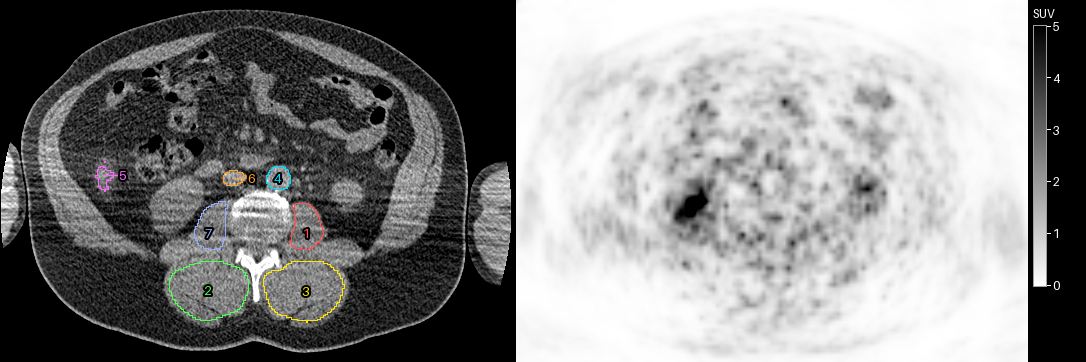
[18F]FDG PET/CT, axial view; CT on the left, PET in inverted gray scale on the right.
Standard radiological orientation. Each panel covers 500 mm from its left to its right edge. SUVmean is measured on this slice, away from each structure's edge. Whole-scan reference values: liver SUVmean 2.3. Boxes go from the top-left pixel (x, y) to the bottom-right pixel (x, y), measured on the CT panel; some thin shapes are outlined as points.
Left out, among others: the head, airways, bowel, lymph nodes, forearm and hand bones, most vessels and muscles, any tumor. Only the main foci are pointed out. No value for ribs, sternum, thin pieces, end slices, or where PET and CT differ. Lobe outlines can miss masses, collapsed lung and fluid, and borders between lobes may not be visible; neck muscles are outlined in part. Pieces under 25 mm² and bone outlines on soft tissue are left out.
Abdominal level.
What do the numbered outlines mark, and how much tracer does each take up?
1: left psoas, SUVmean 1.6
2: right deep back muscles, SUVmean 0.6
3: left deep back muscles, SUVmean 0.8
4: aorta, SUVmean 1.6, below the liver
5: liver
6: inferior vena cava, SUVmean 1.9, below the liver
7: right psoas, SUVmean 1.4
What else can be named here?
Left kidney: (332, 179) to (362, 203); SUVmean 3.5, above the liver
Right kidney: (151, 178) to (202, 229); SUVmean 3.9, above the liver
Vertebrae (parts of two levels): (231, 190) to (290, 220) and (235, 249) to (242, 262) and (271, 249) to (280, 268) and outline (244, 255) (253, 259) (255, 264) (266, 258) (273, 261) (273, 265) (264, 269) (257, 279) (259, 292) (257, 300) (254, 300) (251, 272) (247, 266) (241, 265) (241, 258); SUVmean 1.9
On PET there is increased uptake at (345, 185) to (354, 190), in or next to the left kidney (peak above SUV 5, the top of the scale). On PET there is increased uptake at (159, 187) to (191, 220), in or next to the right kidney (peak above SUV 5, the top of the scale).